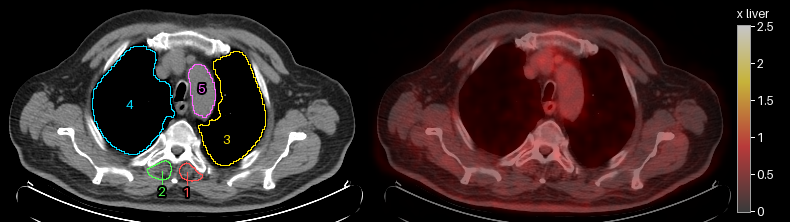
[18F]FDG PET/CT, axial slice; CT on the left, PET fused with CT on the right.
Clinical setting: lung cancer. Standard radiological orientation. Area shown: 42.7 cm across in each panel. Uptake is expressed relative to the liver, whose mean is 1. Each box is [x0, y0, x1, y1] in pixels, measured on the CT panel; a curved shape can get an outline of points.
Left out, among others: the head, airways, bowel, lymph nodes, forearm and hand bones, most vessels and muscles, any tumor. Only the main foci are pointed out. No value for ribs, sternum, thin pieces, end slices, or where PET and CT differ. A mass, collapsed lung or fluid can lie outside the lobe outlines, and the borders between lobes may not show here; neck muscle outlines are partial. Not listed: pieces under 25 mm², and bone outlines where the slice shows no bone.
Chest.
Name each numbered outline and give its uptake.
1: left deep back muscles, mean uptake 0.4 times the liver's
2: right deep back muscles, mean uptake 0.5 times the liver's
3: left upper lobe, mean uptake 0.2 times the liver's
4: right upper lobe, mean uptake 0.2 times the liver's
5: aorta, mean uptake 0.6 times the liver's
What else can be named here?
Left scapula: outline 291,132 302,132 305,137 292,141 287,153 274,167 271,174 274,185 272,187 264,186 263,171 259,169 238,177 229,184 233,177 255,166 265,167 261,169 271,167 284,151
Right scapula: outline 59,128 73,130 76,146 95,165 124,168 132,178 129,179 122,173 107,171 98,183 93,182 96,175 95,167 76,150 69,135 58,132
Sternum: [165, 30, 214, 52]
Vertebrae (parts of two levels): [166, 121, 195, 142] and outline 169,139 179,143 173,144 169,149 175,158 185,151 182,144 186,144 205,169 198,170 187,159 163,158 149,165 149,159 161,151 and [173, 160, 179, 163]
Right ribs: [104, 42, 127, 71] and [89, 120, 104, 149] and outline 161,135 164,137 163,145 144,164 133,164 134,159 153,146
Left ribs: [253, 64, 269, 106] and [194, 141, 203, 160] and [241, 151, 257, 168]